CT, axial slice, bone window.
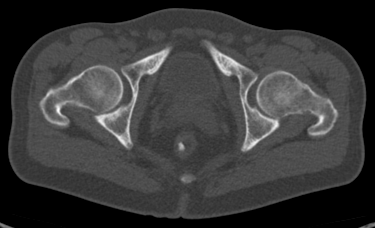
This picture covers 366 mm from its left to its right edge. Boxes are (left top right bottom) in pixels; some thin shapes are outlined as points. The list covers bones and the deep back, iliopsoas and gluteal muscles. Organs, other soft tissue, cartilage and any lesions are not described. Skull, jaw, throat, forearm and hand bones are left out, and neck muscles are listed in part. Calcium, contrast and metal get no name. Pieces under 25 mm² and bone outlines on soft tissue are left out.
Pelvic level.
Anatomy:
Left acetabulum, superior pubic ramus and ischium: outline 203,41 209,41 227,57 257,75 246,93 249,103 279,118 279,126 248,151 241,151 246,121 240,87 231,76 220,71
Right acetabulum, superior pubic ramus and ischium: outline 166,46 171,46 171,51 162,65 140,81 129,120 132,145 126,148 96,122 95,115 117,109 132,94 121,67
Coccyx or lowest sacrum: (181 174 192 182)
Left femur: (255 70 338 136)
Right femur: (39 64 123 126)
Left gluteus maximus: (207 135 345 194)
Right gluteus maximus: (30 126 159 191)
Left iliopsoas muscle: (263 44 305 76)
Right iliopsoas muscle: (84 38 120 59)